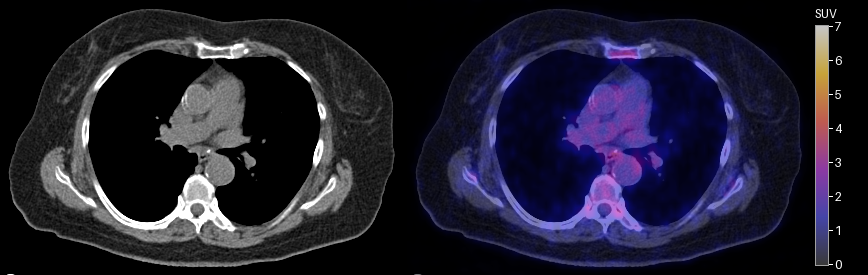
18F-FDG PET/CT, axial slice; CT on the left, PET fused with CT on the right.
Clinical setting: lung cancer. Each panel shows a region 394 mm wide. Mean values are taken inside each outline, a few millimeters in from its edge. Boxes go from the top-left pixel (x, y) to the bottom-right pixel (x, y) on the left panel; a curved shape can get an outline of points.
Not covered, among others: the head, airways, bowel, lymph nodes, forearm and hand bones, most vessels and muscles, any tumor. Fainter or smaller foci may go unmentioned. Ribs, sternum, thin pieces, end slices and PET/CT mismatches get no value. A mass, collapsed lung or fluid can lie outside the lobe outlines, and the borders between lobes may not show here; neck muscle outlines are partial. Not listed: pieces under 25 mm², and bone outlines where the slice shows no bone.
Chest.
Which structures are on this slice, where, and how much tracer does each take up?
Anatomy and uptake:
Left lower lobe: (217, 154) to (311, 223); SUVmean about 0.6
Right lower lobe: (98, 150) to (196, 220); SUVmean about 0.6
Right middle lobe: (109, 106) to (133, 131)
Left upper lobe: (218, 57) to (318, 159); SUVmean about 0.6
Right upper lobe: (89, 50) to (210, 179); SUVmean about 0.5
Aorta: (205, 155) to (234, 185) and (183, 84) to (213, 113); SUVmean about 2.0
Pulmonary artery: outline (223, 80) (239, 84) (239, 97) (231, 116) (202, 139) (190, 143) (169, 142) (165, 136) (169, 129) (208, 116) (215, 99) (215, 84) and (248, 158) to (254, 165); SUVmean about 1.8
Left deep back muscles: (203, 223) to (230, 240); SUVmean about 0.9
Right deep back muscles: (166, 221) to (193, 237); SUVmean about 1.0
Left scapula: (302, 179) to (335, 208)
Right scapula: (56, 168) to (94, 205)
Sternum: (198, 43) to (236, 57)
Vertebrae (parts of two levels): (183, 175) to (211, 196) and (180, 201) to (194, 216) and (200, 201) to (225, 228) and (180, 215) to (207, 231)
Right ribs: (94, 67) to (114, 89) and (83, 120) to (88, 146) and outline (95, 184) (121, 215) (140, 223) (153, 223) (169, 215) (176, 208) (180, 196) (183, 207) (165, 227) (138, 228) (121, 222) (109, 211)
Left ribs: (289, 63) to (310, 82) and (319, 103) to (325, 119) and (312, 140) to (322, 166) and (211, 199) to (233, 229)